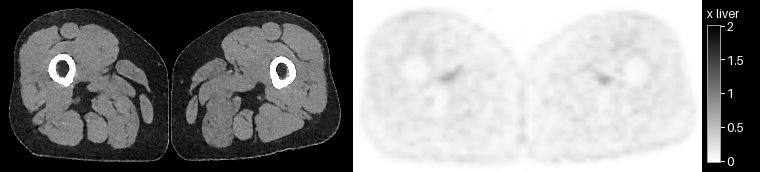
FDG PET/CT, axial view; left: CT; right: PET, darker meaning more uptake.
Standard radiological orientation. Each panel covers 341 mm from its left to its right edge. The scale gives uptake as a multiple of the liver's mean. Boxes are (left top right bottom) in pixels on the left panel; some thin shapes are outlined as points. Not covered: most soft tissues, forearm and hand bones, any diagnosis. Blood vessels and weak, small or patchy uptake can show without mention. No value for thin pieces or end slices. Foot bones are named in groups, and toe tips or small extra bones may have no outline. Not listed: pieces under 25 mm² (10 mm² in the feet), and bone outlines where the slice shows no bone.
Thighs.
The left femur is at (269 55 296 88), mean uptake 0.1 times the liver's. Right femur (48 53 75 86): mean uptake 0.1 times the liver's.